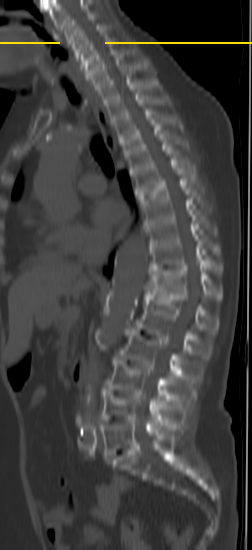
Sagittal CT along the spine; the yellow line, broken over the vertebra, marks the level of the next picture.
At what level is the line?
The slice is at C4.
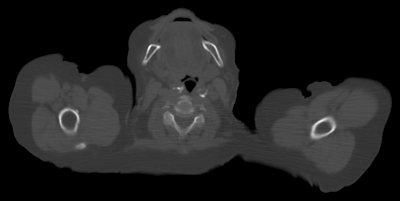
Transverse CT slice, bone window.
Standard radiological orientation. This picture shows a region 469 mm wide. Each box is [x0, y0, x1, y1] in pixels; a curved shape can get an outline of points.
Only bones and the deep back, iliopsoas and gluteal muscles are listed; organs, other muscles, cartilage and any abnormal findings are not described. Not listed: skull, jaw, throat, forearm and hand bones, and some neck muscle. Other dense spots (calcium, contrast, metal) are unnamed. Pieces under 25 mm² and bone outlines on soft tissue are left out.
Part of C3: [180, 95, 188, 99]. The C4 vertebra is at [163, 99, 205, 115]. The part of C5 is at outline 165,112 169,112 173,116 175,123 181,129 188,127 198,115 202,115 203,122 201,126 194,126 183,138 179,138 179,132 173,126 163,122. Left humerus: [310, 115, 337, 138]. Right humerus: [58, 106, 79, 134]. The right scapula is at [77, 143, 84, 147].